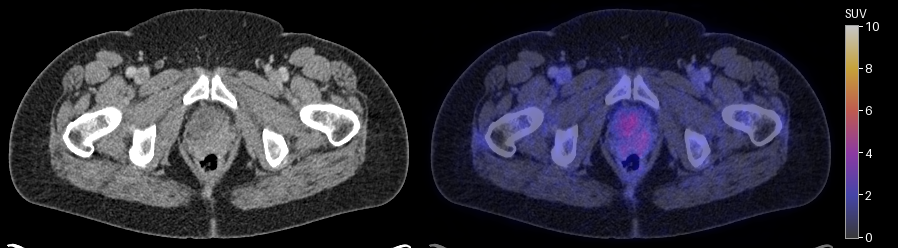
18F-FDG PET/CT, axial slice; left: CT; right: fused PET/CT.
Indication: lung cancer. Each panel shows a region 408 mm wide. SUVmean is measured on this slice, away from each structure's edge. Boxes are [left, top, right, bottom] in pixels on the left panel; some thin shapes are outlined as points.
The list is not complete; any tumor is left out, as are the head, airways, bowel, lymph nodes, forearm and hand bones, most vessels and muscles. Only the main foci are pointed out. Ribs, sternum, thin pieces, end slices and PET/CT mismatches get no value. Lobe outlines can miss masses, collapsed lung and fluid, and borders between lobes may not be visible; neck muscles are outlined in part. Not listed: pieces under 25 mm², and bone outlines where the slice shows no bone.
The slice passes through the pelvis.
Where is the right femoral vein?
At [137, 68, 147, 79].
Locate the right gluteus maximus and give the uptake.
At [57, 157, 185, 205]; mean SUV 0.7.
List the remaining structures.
Bladder: [192, 108, 222, 128]; SUV up to 4.1 here
Left ischium: [262, 130, 288, 167]; mean SUV 1.6
Left femur: [299, 104, 359, 145]; mean SUV 1.1
Right femur: [63, 107, 122, 156]; mean SUV 1.0
Right ischium: [129, 127, 154, 166]; mean SUV 1.5
Right pubis: [183, 74, 208, 106]; mean SUV 1.9
Right femoral artery: [126, 68, 136, 76]
Left iliopsoas muscle: [291, 77, 319, 99]; mean SUV 0.9
Right iliopsoas muscle: [98, 77, 125, 101]; mean SUV 1.0
Left gluteus maximus: [234, 146, 361, 208]; mean SUV 0.7
Left pubis: [210, 74, 237, 110]; mean SUV 1.5